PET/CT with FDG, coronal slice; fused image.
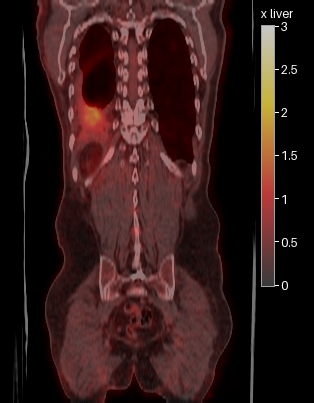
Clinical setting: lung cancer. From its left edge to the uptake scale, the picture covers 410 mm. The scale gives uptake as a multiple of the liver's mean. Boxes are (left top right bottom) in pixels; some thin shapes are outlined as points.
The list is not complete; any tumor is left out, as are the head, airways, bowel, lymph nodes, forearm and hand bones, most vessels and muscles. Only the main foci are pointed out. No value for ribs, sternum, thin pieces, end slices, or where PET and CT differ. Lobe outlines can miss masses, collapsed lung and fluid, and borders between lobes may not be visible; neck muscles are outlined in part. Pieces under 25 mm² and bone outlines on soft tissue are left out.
The plane lies in the back part of the trunk.
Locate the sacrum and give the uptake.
Outline 136,262 145,278 156,275 156,280 160,281 163,287 166,287 166,299 161,299 155,287 151,286 150,283 146,283 141,277 135,277 134,280 129,280 128,283 141,284 145,293 127,293 129,284 121,283 117,287 117,296 114,299 108,299 108,287 112,286 118,275 121,278 129,278 130,275 135,275 137,271 134,268; mean uptake 0.5 times the liver's.
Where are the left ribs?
Outline 152,12 172,12 173,16 180,16 185,27 183,24 180,24 179,21 175,21 174,18 159,18 158,15 153,15 152,18 and (145 28 151 36) and (186 37 192 46) and (142 47 146 58) and (191 53 196 65) and (143 66 147 77) and (194 75 198 90) and (143 81 148 93) and (195 100 199 111) and (147 100 152 108) and (152 122 157 130) and (196 125 200 140) and outline 161,153 164,153 164,155 167,156 171,162 173,162 175,168 180,172 180,177 178,177 177,174 172,174 170,169 167,168 and (192 162 195 174).
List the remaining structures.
Right upper lobe: (85 25 109 49)
Left scapula: outline 167,0 169,3 190,3 191,6 199,6 203,0 212,0 209,5 201,5 194,12 196,21 199,22 205,53 205,80 201,74 205,59 201,49 198,25 193,18 191,9 182,8 181,5 167,5
Right ilium: (99 256 115 299); mean uptake 0.5 times the liver's
Right gluteus maximus: (61 269 115 396); mean uptake 0.3 times the liver's
Right ribs: outline 104,12 106,16 110,16 111,21 93,21 92,24 87,24 86,27 83,27 82,30 74,36 79,25 88,22 89,19 93,19 94,16 103,16 and (113 31 117 40) and (69 47 74 58) and (118 50 123 58) and (69 62 74 74) and (118 66 122 77) and (117 81 121 93) and (69 84 73 99) and (116 100 120 108) and (69 109 72 121) and (113 122 117 127) and (69 134 73 149) and (105 147 112 161) and (72 169 76 180) and (85 178 90 186)
Left ilium: (159 253 174 299); mean uptake 0.4 times the liver's
Right scapula: outline 54,0 62,0 67,6 71,6 72,3 80,3 81,0 95,0 93,8 89,5 88,8 71,9 69,24 64,34 59,56 60,68 64,72 62,83 59,83 59,50 69,12 63,5 59,5
Left lower lobe: (148 19 194 158); mean uptake 0.3 times the liver's
Left gluteus maximus: (154 272 214 396); mean uptake 0.3 times the liver's
Left deep back muscles: (139 137 178 274) and (133 0 150 18); mean uptake 0.3 times the liver's
Right deep back muscles: (94 166 133 274) and (110 0 127 18) and (116 153 124 158); mean uptake 0.3 times the liver's
Right lower lobe: (75 37 114 127); mean uptake 0.3 times the liver's
Vertebrae (parts of 15 levels): (129 0 131 5) and (126 9 134 21) and (111 16 150 33) and (121 31 127 43) and (136 31 144 43) and (124 53 127 65) and (138 53 142 65) and (123 69 128 80) and (138 69 142 80) and (123 87 126 96) and (138 87 142 96) and (121 100 147 124) and (120 125 148 143) and (119 144 125 149) and (129 147 138 161) and (120 159 123 168) and (132 169 137 183) and (133 191 137 205) and (134 212 138 230) and (135 231 139 249) and (135 250 139 261)
Focal uptake in the chest, right of the midline, next to the right lower lobe, at (86 106 92 108): peak uptake 1.5 times the liver's mean. Focal uptake in the lower chest or upper abdomen, right of the midline, at (94 119 97 121): peak uptake 1.5 times the liver's mean.